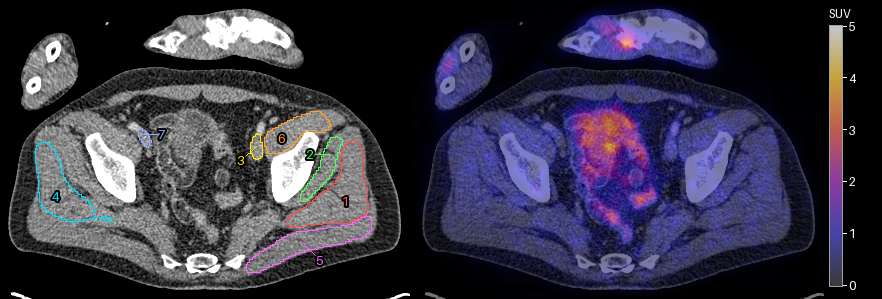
PET/CT with FDG, axial view; left: CT; right: fused PET/CT.
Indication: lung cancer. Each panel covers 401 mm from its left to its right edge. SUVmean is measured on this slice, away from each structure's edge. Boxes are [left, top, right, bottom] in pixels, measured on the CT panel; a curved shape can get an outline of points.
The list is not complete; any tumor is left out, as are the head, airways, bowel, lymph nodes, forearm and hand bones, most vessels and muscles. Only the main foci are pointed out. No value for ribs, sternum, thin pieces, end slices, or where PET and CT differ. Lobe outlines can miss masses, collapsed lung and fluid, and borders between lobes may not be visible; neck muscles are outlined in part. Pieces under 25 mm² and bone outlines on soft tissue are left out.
Pelvic level.
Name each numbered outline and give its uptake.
1: left gluteus medius, mean SUV 0.6
2: left gluteus minimus, mean SUV 0.7
3: left external iliac vein
4: right gluteus medius, mean SUV 0.6
5: left gluteus maximus, mean SUV 0.5
6: left iliopsoas muscle, mean SUV 0.7
7: right external iliac vein
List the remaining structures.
Bladder: [171, 110, 215, 154]; SUV up to 4.2 here
Left external iliac artery: [256, 120, 265, 133]
Right external iliac artery: [129, 122, 138, 130]
Right gluteus maximus: outline 39,205 66,222 140,240 154,251 160,269 153,272 126,256 41,238 32,229 33,211; mean SUV 0.4
Right gluteus minimus: outline 64,137 71,137 77,143 83,166 91,178 108,191 111,201 95,198 69,178 62,159; mean SUV 0.8
Right iliopsoas muscle: [76, 114, 138, 158]; mean SUV 0.8
Left iliac bone: [272, 131, 317, 201]; mean SUV 0.8
Right iliac bone: [86, 133, 135, 201]; mean SUV 0.8
Sacrum: [186, 253, 218, 272] and [226, 256, 243, 267] and [163, 254, 180, 267]; mean SUV 0.4